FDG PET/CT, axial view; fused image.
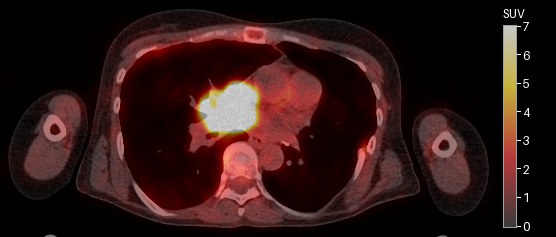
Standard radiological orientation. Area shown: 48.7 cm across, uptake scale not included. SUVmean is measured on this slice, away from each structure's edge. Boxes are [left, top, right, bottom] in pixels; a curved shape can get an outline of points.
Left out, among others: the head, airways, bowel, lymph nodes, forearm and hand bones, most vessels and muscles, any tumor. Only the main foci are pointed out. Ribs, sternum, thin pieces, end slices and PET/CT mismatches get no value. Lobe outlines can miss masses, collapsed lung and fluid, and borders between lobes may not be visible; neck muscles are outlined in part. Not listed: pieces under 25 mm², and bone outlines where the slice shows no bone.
Chest.
Left lower lobe, [263, 143, 352, 210], SUVmean 0.5. Right lower lobe [121, 106, 246, 209] and [207, 133, 217, 138]: SUVmean 0.6. Right middle lobe [121, 63, 220, 121]: SUVmean 0.6. Left upper lobe [278, 42, 376, 170]: SUVmean 0.4. Right upper lobe [130, 40, 279, 89] and [119, 106, 128, 118]: SUVmean 0.7. Left atrium at [249, 113, 275, 130]. The aorta is at [253, 65, 288, 102] and [260, 143, 283, 170], SUVmean 1.6. The pulmonary artery is at [289, 73, 322, 110], SUVmean 1.8. The left deep back muscles are at [247, 200, 280, 219], SUVmean 1.1. The right deep back muscles are at [206, 200, 235, 218], SUVmean 1.1. Left humerus, [433, 132, 456, 157], SUVmean 0.8. Right humerus [43, 114, 65, 141]: SUVmean 1.3. Sternum: [243, 27, 267, 42]. Vertebrae (parts of two levels) at [224, 143, 257, 178] and [221, 191, 259, 202] and [238, 208, 243, 215]. Right ribs at [136, 48, 154, 56] and [116, 70, 125, 82] and [113, 97, 118, 112] and [118, 133, 123, 159] and [216, 175, 224, 196] and [135, 185, 175, 215]. Left ribs: [349, 59, 365, 72] and [372, 83, 379, 99] and [377, 110, 382, 124] and [367, 137, 374, 153] and [353, 153, 363, 179] and [257, 175, 272, 199].
Increased uptake in the chest, right of the midline, next to the right middle lobe and the right lower lobe covers [197, 80, 259, 135] (peak above SUV 7, the top of the scale).